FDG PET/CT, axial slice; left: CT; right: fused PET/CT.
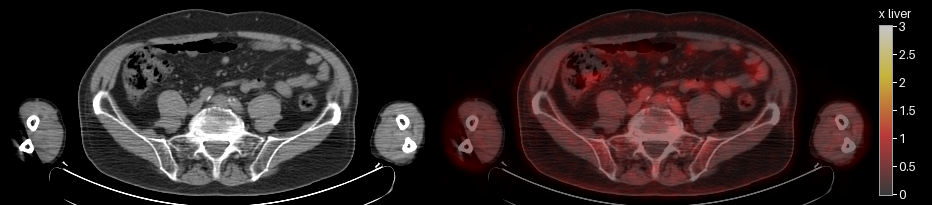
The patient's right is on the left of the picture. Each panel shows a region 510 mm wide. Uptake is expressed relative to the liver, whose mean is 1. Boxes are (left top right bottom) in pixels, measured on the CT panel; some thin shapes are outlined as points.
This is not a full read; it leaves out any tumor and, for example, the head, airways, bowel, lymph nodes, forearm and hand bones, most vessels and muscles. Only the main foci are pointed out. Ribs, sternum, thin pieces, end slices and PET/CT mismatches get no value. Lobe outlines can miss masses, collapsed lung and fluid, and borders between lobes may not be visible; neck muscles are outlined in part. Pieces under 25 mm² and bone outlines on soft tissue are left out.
Pelvic level.
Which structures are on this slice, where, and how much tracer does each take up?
Anatomy and uptake:
- Left common iliac artery: (228 96 242 110)
- Right common iliac artery: (200 87 213 100)
- Left common iliac vein: (212 95 236 110)
- Right common iliac vein: (188 99 201 113)
- Left deep back muscles: (222 161 247 184); mean uptake 0.5 times the liver's
- Right deep back muscles: (180 160 210 183); mean uptake 0.4 times the liver's
- Left gluteus medius: outline 327,125 330,132 320,143 283,163 273,164 275,156 282,148; mean uptake 0.3 times the liver's
- Right gluteus medius: outline 101,117 109,119 144,143 153,152 156,161 150,162 120,144 102,125; mean uptake 0.4 times the liver's
- Left psoas: (247 96 278 129); mean uptake 0.3 times the liver's
- Right psoas: (159 92 185 129); mean uptake 0.5 times the liver's
- Right iliacus: (144 130 155 135)
- Left ilium: outline 331,105 336,105 339,110 339,119 335,124 327,124 281,145 266,170 252,180 250,167 269,137 284,139 306,130; mean uptake 0.4 times the liver's
- Right ilium: outline 100,92 105,93 112,108 129,126 149,138 165,140 176,165 175,179 170,178 160,168 153,148 146,141 112,118 95,112 93,100; mean uptake 0.5 times the liver's
- Sacrum: (167 126 263 168); mean uptake 0.5 times the liver's
- Vertebra: (193 107 240 129); mean uptake 0.4 times the liver's